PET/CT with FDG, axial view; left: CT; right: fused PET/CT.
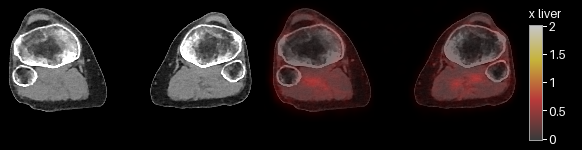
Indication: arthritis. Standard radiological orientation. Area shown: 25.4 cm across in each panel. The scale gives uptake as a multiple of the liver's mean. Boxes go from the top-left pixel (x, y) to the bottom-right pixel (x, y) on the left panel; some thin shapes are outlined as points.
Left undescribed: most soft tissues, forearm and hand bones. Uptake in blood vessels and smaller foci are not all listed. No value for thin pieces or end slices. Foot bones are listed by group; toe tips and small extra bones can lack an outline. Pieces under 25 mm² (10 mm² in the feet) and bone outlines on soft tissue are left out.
At or near the knees.
Outlined structures:
- Left fibula: (222, 60) to (244, 82); mean uptake 0.1 times the liver's
- Right fibula: (13, 65) to (35, 87); mean uptake 0.1 times the liver's
- Left tibia: (181, 25) to (241, 68); mean uptake 0.1 times the liver's
- Right tibia: (15, 25) to (78, 68); mean uptake 0.1 times the liver's